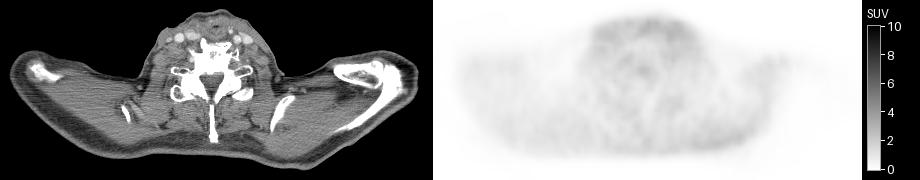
FDG PET/CT, axial view; CT on the left, PET in inverted gray scale on the right.
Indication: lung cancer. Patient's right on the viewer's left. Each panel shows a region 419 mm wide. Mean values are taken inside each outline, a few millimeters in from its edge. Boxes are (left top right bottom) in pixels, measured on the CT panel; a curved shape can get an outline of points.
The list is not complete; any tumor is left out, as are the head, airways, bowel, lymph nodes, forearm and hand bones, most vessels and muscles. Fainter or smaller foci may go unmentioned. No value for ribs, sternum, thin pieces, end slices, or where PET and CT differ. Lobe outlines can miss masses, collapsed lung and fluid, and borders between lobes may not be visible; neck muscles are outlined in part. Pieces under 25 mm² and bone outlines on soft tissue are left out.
Level of the thoracic inlet.
On this slice:
Right thyroid lobe: (187 33 195 37)
Left deep back muscles: (219 100 244 130); SUVmean 1.3
Right deep back muscles: (175 102 204 130); SUVmean 1.3
Left clavicle: (333 62 382 86); SUVmean 0.4
Right clavicle: (33 62 64 80)
Left scapula: outline 387,64 400,70 405,93 365,122 330,134 363,115 377,101 383,90 383,66 and (273 97 301 127)
Right scapula: (123 108 129 121)
Vertebrae (parts of three levels): (191 40 238 65) and outline 196,57 210,68 227,62 230,71 250,66 252,73 241,76 240,84 234,90 216,99 224,72 204,71 198,75 204,91 202,96 182,82 180,74 171,73 173,66 192,71 and (171 83 194 101) and (233 85 252 101) and (208 105 217 142); SUVmean 1.2